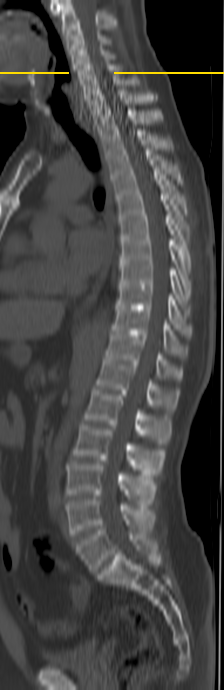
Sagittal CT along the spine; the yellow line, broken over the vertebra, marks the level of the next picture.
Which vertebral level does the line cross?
The line runs through the body of C5.
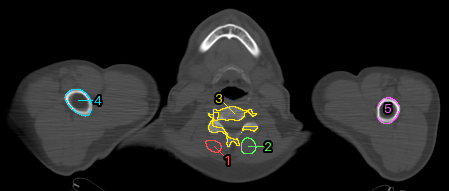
Axial CT, bone window.
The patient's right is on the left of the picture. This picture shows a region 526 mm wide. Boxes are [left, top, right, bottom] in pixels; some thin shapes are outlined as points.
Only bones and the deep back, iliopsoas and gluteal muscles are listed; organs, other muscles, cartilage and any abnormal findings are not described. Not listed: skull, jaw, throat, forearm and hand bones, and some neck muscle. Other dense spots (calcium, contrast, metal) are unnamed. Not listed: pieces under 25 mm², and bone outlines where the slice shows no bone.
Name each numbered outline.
1: right deep back muscles (part)
2: left deep back muscles (part)
3: C5 vertebra
4: right humerus
5: left humerus
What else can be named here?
Part of C6: [213, 121, 222, 126] and [244, 122, 256, 125]